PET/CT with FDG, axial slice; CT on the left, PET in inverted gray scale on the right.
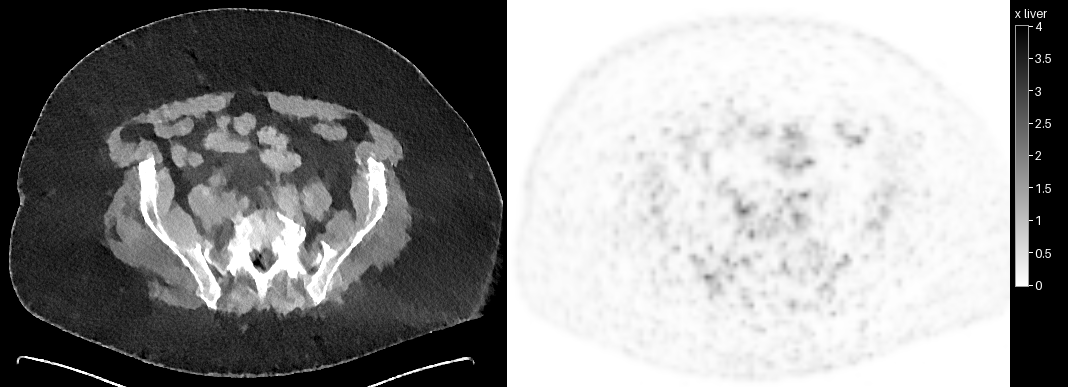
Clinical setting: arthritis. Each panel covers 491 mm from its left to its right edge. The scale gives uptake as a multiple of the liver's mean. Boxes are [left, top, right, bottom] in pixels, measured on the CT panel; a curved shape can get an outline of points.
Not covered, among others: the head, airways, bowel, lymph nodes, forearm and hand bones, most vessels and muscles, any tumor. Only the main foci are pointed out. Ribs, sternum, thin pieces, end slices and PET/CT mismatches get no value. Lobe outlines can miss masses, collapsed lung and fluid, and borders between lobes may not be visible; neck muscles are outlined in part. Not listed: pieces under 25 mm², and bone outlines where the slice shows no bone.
The slice passes through the pelvis.
The left iliac artery is at [280, 180, 297, 197]. The right iliac artery is at [225, 193, 234, 201]. Left iliac vein, [277, 195, 299, 215], about 0.6 x liver. Right iliac vein: [225, 201, 241, 218]. The left paraspinal muscles are at [269, 279, 305, 309], about 0.3 x liver. Right paraspinal muscles [222, 276, 256, 311]: about 0.3 x liver. The right gluteus maximus is at [145, 282, 196, 306], about 0.2 x liver. The left gluteus medius is at outline 394,193 401,195 408,213 407,238 401,251 381,268 369,269 353,285 334,288 332,281 343,264 385,220, about 0.2 x liver. Right gluteus medius, [109, 210, 196, 289], about 0.2 x liver. Right gluteus minimus: [128, 181, 144, 224]. The left iliacus muscle is at [326, 165, 370, 243], about 0.2 x liver. The left psoas muscle is at [300, 184, 330, 217], about 0.3 x liver. Right iliopsoas muscle, [155, 173, 224, 243], about 0.2 x liver. Left iliac bone, outline 369,157 383,163 383,211 340,261 329,278 325,297 315,305 307,293 307,284 321,265 327,244 332,249 343,249 366,220 369,211, about 0.5 x liver. Right iliac bone outline 150,155 154,158 160,222 181,246 199,243 200,253 219,286 216,309 206,306 192,270 150,228 144,217 140,161: about 0.6 x liver. Sacrum, [204, 234, 322, 294], about 0.4 x liver. Vertebra [238, 211, 297, 237]: about 0.6 x liver.